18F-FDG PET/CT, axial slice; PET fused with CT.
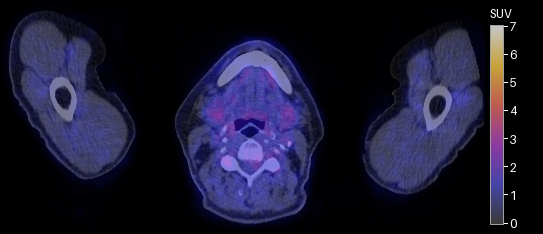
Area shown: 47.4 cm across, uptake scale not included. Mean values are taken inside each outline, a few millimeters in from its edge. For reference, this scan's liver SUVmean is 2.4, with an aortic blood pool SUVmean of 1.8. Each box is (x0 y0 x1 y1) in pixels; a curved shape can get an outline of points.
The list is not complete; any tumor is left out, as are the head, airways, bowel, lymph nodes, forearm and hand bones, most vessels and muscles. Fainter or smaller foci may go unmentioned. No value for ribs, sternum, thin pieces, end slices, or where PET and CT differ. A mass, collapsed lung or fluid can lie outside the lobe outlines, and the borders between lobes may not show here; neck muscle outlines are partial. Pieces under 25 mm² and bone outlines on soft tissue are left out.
Level of the middle cervical spine.
| Structure | Location | Uptake |
|---|---|---|
| left humerus | (423 85 451 130) | SUVmean 0.5 |
| right humerus | (50 76 76 120) | SUVmean 0.4 |
| cervical vertebrae (parts of two levels) | (239 139 261 159) and outline 225,156 232,157 240,170 248,176 252,176 268,159 273,157 278,162 278,167 275,170 264,168 248,185 247,177 242,175 235,165 230,165 229,170 222,165 221,162 | SUVmean 1.6 |